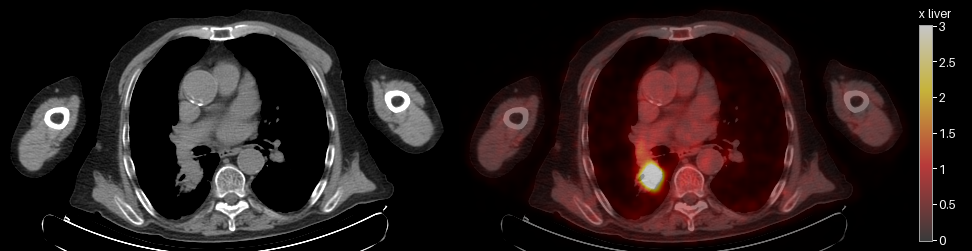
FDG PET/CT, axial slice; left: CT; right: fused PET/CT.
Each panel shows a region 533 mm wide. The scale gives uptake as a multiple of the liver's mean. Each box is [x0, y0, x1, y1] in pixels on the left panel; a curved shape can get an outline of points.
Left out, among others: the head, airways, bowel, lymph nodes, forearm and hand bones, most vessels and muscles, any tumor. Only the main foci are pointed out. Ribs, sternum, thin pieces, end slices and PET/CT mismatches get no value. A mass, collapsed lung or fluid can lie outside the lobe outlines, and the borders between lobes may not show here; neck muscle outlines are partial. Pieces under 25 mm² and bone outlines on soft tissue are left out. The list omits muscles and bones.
The slice passes through the chest.
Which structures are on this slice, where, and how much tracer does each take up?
Lower lobe of the left lung [251, 140, 326, 212]: about 0.3 x liver. Lower lobe of the right lung, [137, 154, 218, 218], about 0.3 x liver. Middle lobe of the right lung: [131, 87, 177, 163]. Upper lobe of the left lung [226, 34, 327, 147]: about 0.2 x liver. Upper lobe of the right lung [130, 38, 208, 145] and [133, 160, 167, 172]: about 0.1 x liver. The left atrium is at [218, 107, 244, 138]. Aorta, [183, 70, 217, 103] and [237, 148, 264, 174], about 0.7 x liver. Pulmonary artery, [214, 64, 237, 95] and [183, 125, 205, 147], about 0.6 x liver.
A focus of increased uptake lies in the chest, right of the midline, next to the lower lobe of the right lung, at [178, 158, 206, 192]; peak above the display maximum of 3 x liver.